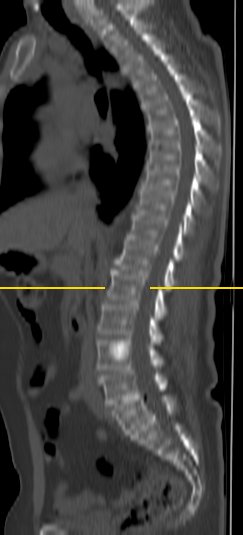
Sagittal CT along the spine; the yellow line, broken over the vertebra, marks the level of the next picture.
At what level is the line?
The slice is at L1.
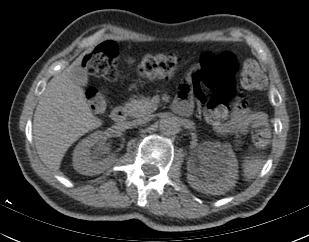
Axial CT, soft-tissue window.
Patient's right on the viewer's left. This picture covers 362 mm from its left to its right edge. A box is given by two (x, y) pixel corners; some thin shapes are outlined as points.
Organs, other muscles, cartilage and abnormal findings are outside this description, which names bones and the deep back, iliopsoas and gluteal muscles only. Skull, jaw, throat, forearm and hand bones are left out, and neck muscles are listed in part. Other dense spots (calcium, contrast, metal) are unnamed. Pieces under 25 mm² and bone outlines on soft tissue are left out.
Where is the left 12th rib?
At (194, 198)-(201, 202).
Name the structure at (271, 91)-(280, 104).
Left 8th rib.
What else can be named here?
Part of T12: (133, 177)-(157, 205)
Left deep back muscles: (149, 190)-(201, 217)
Right 9th rib: (35, 81)-(44, 93)
L1 vertebra: outline (154, 135) (169, 140) (172, 147) (172, 158) (165, 176) (176, 188) (165, 182) (160, 193) (157, 180) (152, 178) (160, 173) (155, 164) (143, 162) (139, 167) (142, 174) (138, 174) (128, 185) (127, 173) (114, 169) (132, 165) (136, 161) (141, 142)
Left 9th rib: (275, 121)-(281, 131)
Left 11th rib: (215, 198)-(231, 205)
Right psoas: (125, 143)-(131, 161)
Right 11th rib: (56, 177)-(71, 186)
Left 10th rib: (262, 160)-(271, 175)
Right 10th rib: (26, 121)-(30, 141)
Left psoas: (174, 154)-(180, 174)
Right deep back muscles: (79, 181)-(135, 206)